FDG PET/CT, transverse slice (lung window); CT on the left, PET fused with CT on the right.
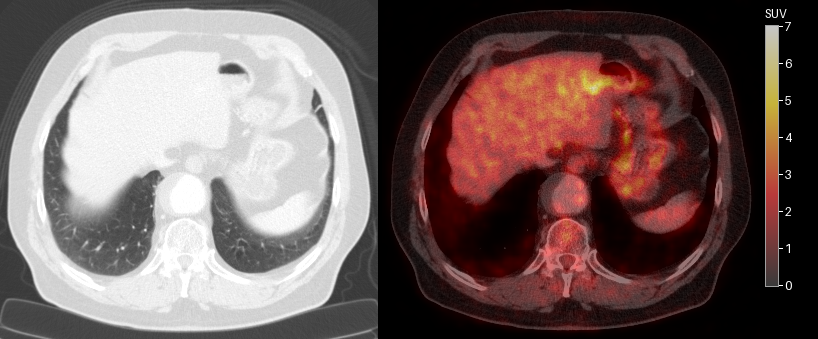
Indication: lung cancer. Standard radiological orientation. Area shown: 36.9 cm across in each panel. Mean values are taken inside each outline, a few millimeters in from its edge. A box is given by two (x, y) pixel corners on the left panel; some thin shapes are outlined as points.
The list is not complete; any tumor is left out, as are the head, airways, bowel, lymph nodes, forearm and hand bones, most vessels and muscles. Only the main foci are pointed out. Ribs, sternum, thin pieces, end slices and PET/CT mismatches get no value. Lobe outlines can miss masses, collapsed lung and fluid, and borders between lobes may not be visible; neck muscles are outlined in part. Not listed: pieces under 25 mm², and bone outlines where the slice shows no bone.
Level of the lung bases and upper abdomen.
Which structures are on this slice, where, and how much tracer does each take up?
Liver, (66, 50)-(231, 197), mean SUV 2.8. Lower lobe of the left lung outline (322, 124) (327, 124) (333, 140) (333, 186) (330, 208) (318, 242) (298, 259) (278, 268) (264, 273) (238, 271) (225, 262) (215, 248) (212, 180) (224, 177) (242, 214) (257, 229) (279, 235) (298, 229) (312, 216) (325, 194) (329, 157) (328, 135): mean SUV 0.4. Lower lobe of the right lung, (43, 100)-(162, 276), mean SUV 0.5. The middle lobe of the right lung is at (69, 80)-(84, 100). Upper lobe of the left lung at (311, 89)-(327, 123). Spleen (254, 193)-(307, 231): mean SUV 1.9. Stomach with its contents (231, 135)-(291, 200) and (217, 60)-(253, 97) and (243, 98)-(276, 126): mean SUV 2.2; in or next to it: SUV up to 5.9 here. The aorta is at (169, 173)-(205, 212), mean SUV 1.8. IVC: (149, 152)-(173, 168). The left paraspinal muscles are at (189, 277)-(253, 305), mean SUV 1.1. Right paraspinal muscles (117, 275)-(179, 305): mean SUV 1.1. Vertebrae (parts of two levels) (160, 218)-(207, 274) and (180, 274)-(190, 296): mean SUV 2.1. Right ribs: (40, 124)-(48, 151) and (37, 190)-(45, 223) and (142, 250)-(163, 274) and (63, 264)-(104, 289). The left ribs are at (329, 115)-(338, 142) and (332, 180)-(339, 206) and (275, 249)-(319, 283) and outline (209, 251) (213, 252) (213, 258) (220, 267) (247, 280) (247, 282) (228, 279) (208, 266) (206, 256).